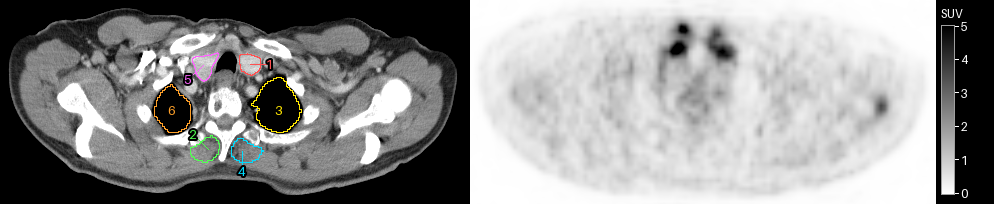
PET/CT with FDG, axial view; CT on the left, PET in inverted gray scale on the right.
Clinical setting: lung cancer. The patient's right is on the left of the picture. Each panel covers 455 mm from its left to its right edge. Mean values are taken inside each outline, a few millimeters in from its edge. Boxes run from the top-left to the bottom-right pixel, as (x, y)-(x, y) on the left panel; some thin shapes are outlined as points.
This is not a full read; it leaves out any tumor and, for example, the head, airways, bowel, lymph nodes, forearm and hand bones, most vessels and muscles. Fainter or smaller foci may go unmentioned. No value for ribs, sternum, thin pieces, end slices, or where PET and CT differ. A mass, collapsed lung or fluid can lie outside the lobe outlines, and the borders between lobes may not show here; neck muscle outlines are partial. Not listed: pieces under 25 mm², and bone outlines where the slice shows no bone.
The slice passes through the thoracic inlet.
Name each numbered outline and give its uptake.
1: left lobe of the thyroid
2: right paraspinal muscles, mean SUV 0.7
3: upper lobe of the left lung, mean SUV 0.5
4: left paraspinal muscles, mean SUV 0.7
5: right lobe of the thyroid, mean SUV 1.3
6: upper lobe of the right lung, mean SUV 0.6
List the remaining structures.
Left clavicle: (253, 39)-(291, 58); mean SUV 0.5
Right clavicle: (168, 33)-(213, 54); mean SUV 0.9
Left humerus: (376, 78)-(411, 116); mean SUV 1.0
Right humerus: (59, 83)-(77, 94)
Left scapula: outline (375, 95) (394, 118) (372, 126) (371, 131) (379, 140) (380, 149) (371, 161) (363, 163) (361, 159) (366, 147) (363, 132) (358, 129) (337, 137) (341, 131) (340, 122) (366, 110); mean SUV 1.1
Right scapula: outline (76, 85) (124, 139) (106, 130) (95, 129) (88, 141) (89, 157) (82, 156) (75, 146) (75, 135) (82, 118) (66, 110) (58, 100) (58, 95); mean SUV 1.1
Vertebrae (parts of two levels): (208, 89)-(241, 116) and (233, 121)-(243, 126) and (207, 123)-(216, 128) and outline (240, 126) (244, 126) (244, 128) (232, 138) (224, 159) (220, 160) (222, 141) (216, 134) (208, 131) (207, 127) (214, 129) (216, 127) (220, 132) (225, 130) (229, 132) (233, 127) and (244, 130)-(258, 143) and (191, 133)-(203, 143); mean SUV 1.8
Right ribs: (154, 73)-(172, 89) and (137, 106)-(150, 122) and (159, 120)-(203, 143)
Left ribs: (287, 78)-(303, 96) and (304, 106)-(318, 123) and (255, 126)-(309, 142)
A focus of increased uptake lies in the lower neck or upper chest, near the midline, next to the right clavicle and the right lobe of the thyroid, at (194, 23)-(220, 57); peak above the display maximum of SUV 5. A focus of increased uptake lies in the lower neck or upper chest, left of the midline, next to the left lobe of the thyroid and the left clavicle, at (238, 29)-(263, 60); peak above the display maximum of SUV 5. A focus of increased uptake lies in the left arm or shoulder, at (408, 101)-(415, 112); SUV up to 3.6 here.